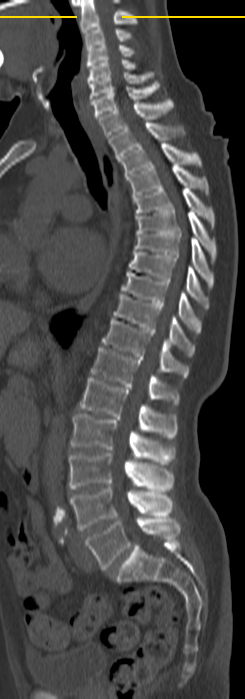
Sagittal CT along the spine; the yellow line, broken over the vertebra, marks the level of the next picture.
Level: C2.
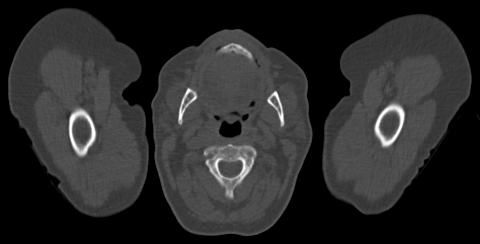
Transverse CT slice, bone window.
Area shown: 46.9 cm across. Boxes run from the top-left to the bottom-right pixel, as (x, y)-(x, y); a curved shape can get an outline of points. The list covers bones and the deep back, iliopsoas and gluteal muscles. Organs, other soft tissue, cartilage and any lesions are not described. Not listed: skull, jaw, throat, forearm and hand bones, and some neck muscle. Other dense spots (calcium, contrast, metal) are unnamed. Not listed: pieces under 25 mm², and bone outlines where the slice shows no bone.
The C2 vertebra is at (204, 144)-(255, 197). Left humerus at (374, 102)-(404, 148). The right humerus is at (69, 107)-(95, 158).